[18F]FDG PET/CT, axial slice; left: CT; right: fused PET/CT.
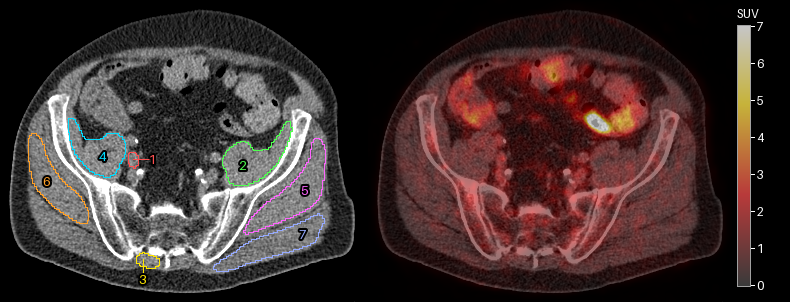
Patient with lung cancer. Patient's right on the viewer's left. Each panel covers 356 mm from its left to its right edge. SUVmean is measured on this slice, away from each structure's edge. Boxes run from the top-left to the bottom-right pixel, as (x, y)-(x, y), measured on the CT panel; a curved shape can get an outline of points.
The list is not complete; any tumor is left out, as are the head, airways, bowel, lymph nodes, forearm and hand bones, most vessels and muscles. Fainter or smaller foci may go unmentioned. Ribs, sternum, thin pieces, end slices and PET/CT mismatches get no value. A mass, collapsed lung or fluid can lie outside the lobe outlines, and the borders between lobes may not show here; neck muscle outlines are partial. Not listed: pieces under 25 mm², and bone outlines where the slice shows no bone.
Pelvic level.
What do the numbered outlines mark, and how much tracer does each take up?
1: right iliac vein
2: left iliopsoas, SUVmean 1.0
3: right deep back muscles, SUVmean 0.8
4: right iliopsoas, SUVmean 1.0
5: left gluteus medius, SUVmean 0.9
6: right gluteus medius, SUVmean 0.8
7: left gluteus maximus, SUVmean 0.8
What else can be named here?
Left iliac artery: (211, 152)-(221, 161)
Right iliac artery: (126, 135)-(136, 145)
Left iliac vein: (205, 167)-(219, 183)
Left deep back muscles: (176, 256)-(193, 269)
Right gluteus maximus: outline (31, 193) (35, 193) (63, 223) (95, 238) (112, 263) (97, 262) (49, 238) (37, 225) (29, 208); SUVmean 0.6
Left gluteus minimus: outline (306, 147) (309, 147) (309, 157) (298, 175) (281, 191) (263, 198) (266, 190) (278, 184) (296, 166)
Right gluteus minimus: outline (43, 115) (47, 115) (50, 124) (53, 146) (68, 171) (75, 176) (78, 185) (63, 177) (49, 160) (43, 143); SUVmean 0.8
Left ilium: outline (296, 109) (309, 113) (310, 120) (295, 165) (278, 183) (253, 201) (244, 225) (227, 249) (210, 262) (202, 262) (200, 255) (213, 245) (219, 231) (228, 203) (228, 190) (252, 186) (273, 171) (290, 141) (293, 110); SUVmean 1.3
Right ilium: outline (62, 93) (68, 96) (65, 121) (71, 151) (89, 172) (112, 184) (108, 197) (122, 239) (119, 248) (122, 247) (125, 258) (114, 254) (103, 242) (92, 215) (88, 189) (65, 165) (54, 145) (48, 101) (51, 96); SUVmean 1.4
Sacrum: (111, 184)-(227, 268); SUVmean 1.2
There is also increased uptake at (216, 112)-(245, 132) and (249, 110)-(263, 128) (brightest of these: peak above SUV 7, the top of the scale), outside the named organs.